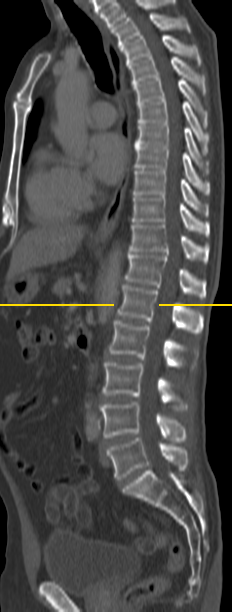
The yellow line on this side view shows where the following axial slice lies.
The line crosses the L1 vertebral body.
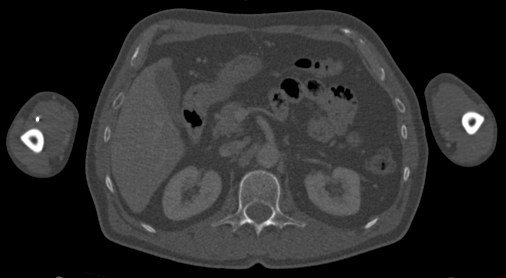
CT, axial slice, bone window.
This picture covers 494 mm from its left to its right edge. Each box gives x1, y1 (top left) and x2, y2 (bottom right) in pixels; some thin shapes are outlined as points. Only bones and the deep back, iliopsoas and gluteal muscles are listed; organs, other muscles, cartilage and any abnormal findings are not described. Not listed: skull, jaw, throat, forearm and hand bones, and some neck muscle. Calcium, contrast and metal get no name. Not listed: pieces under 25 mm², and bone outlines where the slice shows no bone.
On this slice:
L1: outline 255,170 268,171 276,177 279,183 277,207 284,216 299,220 303,226 269,224 259,233 250,222 243,222 234,230 231,222 214,226 237,212 241,179 244,174
Left rib 7: x1=381 y1=68 x2=384 y2=78
Left rib 8: x1=395 y1=99 x2=404 y2=112
Left rib 9: x1=401 y1=125 x2=407 y2=138
Left rib 10: x1=403 y1=166 x2=408 y2=179
Left rib 11: x1=366 y1=217 x2=377 y2=227
Right rib 8: x1=114 y1=93 x2=123 y2=107
Right rib 9: x1=104 y1=126 x2=110 y2=139
Right rib 10: x1=106 y1=176 x2=113 y2=192
Right rib 11: x1=141 y1=223 x2=154 y2=232
Left humerus: x1=461 y1=110 x2=483 y2=134
Right humerus: x1=21 y1=127 x2=43 y2=153
Left paraspinal muscles: x1=263 y1=227 x2=347 y2=256
Right paraspinal muscles: x1=167 y1=228 x2=253 y2=256
Left psoas muscle: x1=286 y1=194 x2=291 y2=207
Right psoas muscle: x1=224 y1=191 x2=233 y2=209